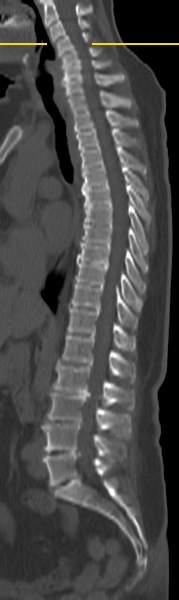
The yellow line on this side view shows where the following axial slice lies.
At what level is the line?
The line crosses the C4 vertebral body.
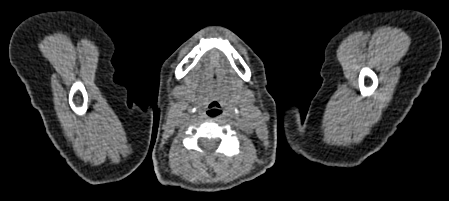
Transverse CT slice, soft-tissue window.
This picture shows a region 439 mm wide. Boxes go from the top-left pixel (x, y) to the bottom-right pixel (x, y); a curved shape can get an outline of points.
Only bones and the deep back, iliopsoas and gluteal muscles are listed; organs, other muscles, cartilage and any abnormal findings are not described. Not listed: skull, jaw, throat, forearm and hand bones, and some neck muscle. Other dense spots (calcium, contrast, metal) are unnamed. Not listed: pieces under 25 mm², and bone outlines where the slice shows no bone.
| Structure | Location |
|---|---|
| C4 vertebra | (184, 122) to (238, 155) |
| left humerus | (359, 67) to (377, 96) |
| right humerus | (69, 81) to (87, 115) |